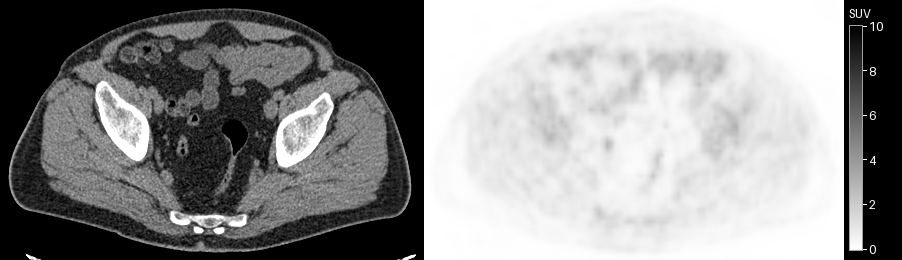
FDG PET/CT, axial view; CT on the left, PET in inverted gray scale on the right.
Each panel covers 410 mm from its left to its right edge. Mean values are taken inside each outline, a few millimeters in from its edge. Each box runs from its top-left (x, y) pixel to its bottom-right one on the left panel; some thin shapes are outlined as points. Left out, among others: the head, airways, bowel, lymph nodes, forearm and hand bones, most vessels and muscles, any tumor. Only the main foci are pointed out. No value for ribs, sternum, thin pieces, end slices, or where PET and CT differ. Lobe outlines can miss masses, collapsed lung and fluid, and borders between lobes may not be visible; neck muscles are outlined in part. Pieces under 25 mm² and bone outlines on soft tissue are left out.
The slice passes through the pelvis.
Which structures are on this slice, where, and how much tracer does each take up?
| Structure | Location | Uptake |
|---|---|---|
| left external iliac artery | (274, 89) to (284, 99) | - |
| right external iliac artery | (148, 86) to (156, 96) | - |
| left external iliac vein | (263, 97) to (278, 117) | - |
| right external iliac vein | (154, 95) to (162, 113) | - |
| left gluteus maximus | (249, 182) to (372, 233) | SUVmean 0.7 |
| right gluteus maximus | (51, 168) to (168, 230) | SUVmean 0.8 |
| left gluteus medius | (300, 109) to (382, 182) | SUVmean 0.9 |
| right gluteus medius | (43, 97) to (98, 170) | SUVmean 0.9 |
| left gluteus minimus | outline (345, 100) (352, 100) (356, 105) (349, 131) (321, 159) (310, 162) (311, 155) (333, 130) (337, 112) | SUVmean 1.0 |
| right gluteus minimus | outline (79, 88) (87, 92) (96, 124) (118, 148) (119, 154) (97, 147) (83, 133) (71, 107) (72, 92) | SUVmean 1.0 |
| left iliopsoas | (279, 72) to (343, 114) | SUVmean 1.0 |
| right iliopsoas | outline (92, 66) (121, 75) (147, 91) (150, 95) (147, 111) (134, 107) (107, 82) (88, 79) (85, 72) | SUVmean 0.9 |
| left ilium | (276, 92) to (333, 167) | SUVmean 1.8 |
| right ilium | (96, 82) to (148, 161) | SUVmean 1.8 |
| sacrum | (171, 211) to (245, 233) | SUVmean 1.3 |